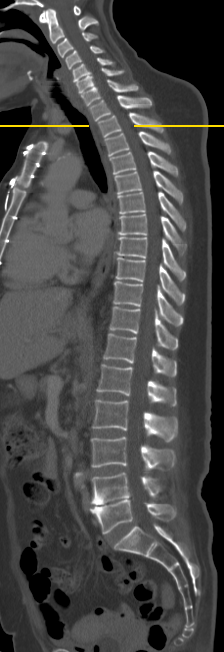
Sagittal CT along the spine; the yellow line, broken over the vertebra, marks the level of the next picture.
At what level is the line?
The line runs through the body of T2.
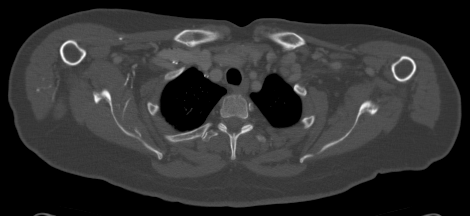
Axial CT, bone window.
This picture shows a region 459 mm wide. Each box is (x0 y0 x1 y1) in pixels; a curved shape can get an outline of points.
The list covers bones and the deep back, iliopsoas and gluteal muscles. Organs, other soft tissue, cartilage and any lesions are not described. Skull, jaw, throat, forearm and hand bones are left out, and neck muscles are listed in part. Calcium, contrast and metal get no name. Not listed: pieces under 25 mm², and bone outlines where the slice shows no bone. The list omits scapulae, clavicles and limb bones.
On this slice:
T2 vertebra: (219 96 248 118) and (229 125 252 159)
Part of T3: (202 129 217 141) and (218 123 226 128) and (256 136 264 141)
Left 1st rib: (293 85 306 95)
Left 2nd rib: (302 116 314 127)
Right 1st rib: (165 66 184 79)
Right 2nd rib: (147 102 157 115)
Right 3rd rib: outline 210,122 212,124 200,137 184,139 183,141 170,141 165,138 165,136 175,136 182,132 193,131
Left deep back muscles: (239 136 266 158)
Right deep back muscles: (199 136 228 158)